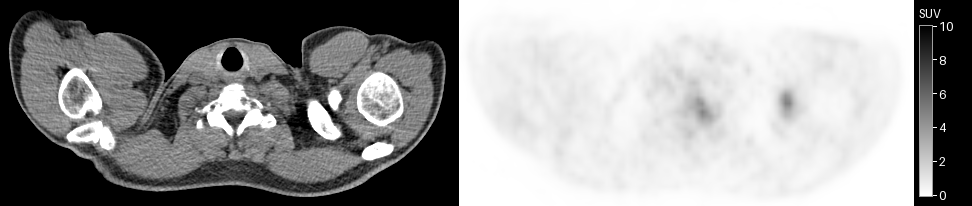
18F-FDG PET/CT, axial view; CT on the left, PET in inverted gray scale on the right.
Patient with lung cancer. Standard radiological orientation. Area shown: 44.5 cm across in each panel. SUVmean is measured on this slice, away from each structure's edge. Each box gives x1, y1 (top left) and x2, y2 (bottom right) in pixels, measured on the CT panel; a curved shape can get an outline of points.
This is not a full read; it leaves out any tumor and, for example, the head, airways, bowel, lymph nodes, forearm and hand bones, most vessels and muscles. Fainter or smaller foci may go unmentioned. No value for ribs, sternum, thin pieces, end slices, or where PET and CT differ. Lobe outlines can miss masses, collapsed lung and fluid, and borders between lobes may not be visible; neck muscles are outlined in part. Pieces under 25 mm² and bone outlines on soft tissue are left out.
Level of the lower cervical spine.
Anatomy and uptake:
Right thyroid lobe: x1=209 y1=72 x2=215 y2=79
Left deep back muscles (part): x1=243 y1=128 x2=269 y2=158; SUVmean 1.0
Right deep back muscles (part): x1=196 y1=128 x2=226 y2=153; SUVmean 0.9
Left clavicle: x1=308 y1=100 x2=340 y2=139; SUVmean 1.0
Right clavicle: x1=100 y1=127 x2=114 y2=148
Left humerus: x1=357 y1=73 x2=402 y2=126; SUVmean 0.5
Right humerus: x1=59 y1=68 x2=100 y2=119; SUVmean 0.7
Left scapula: x1=363 y1=142 x2=392 y2=159 and x1=328 y1=91 x2=339 y2=109; SUVmean 0.7
Right scapula: x1=67 y1=117 x2=102 y2=142; SUVmean 0.8
Vertebrae (parts of three levels): x1=226 y1=85 x2=242 y2=89 and x1=196 y1=91 x2=263 y2=135 and x1=261 y1=114 x2=274 y2=127 and x1=198 y1=120 x2=202 y2=127; SUVmean 2.6
A focus of increased uptake lies in the left arm or shoulder, at x1=322 y1=92 x2=332 y2=112; peak SUV 4.8 in this picture.